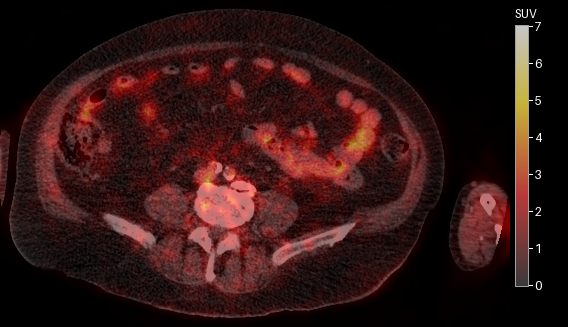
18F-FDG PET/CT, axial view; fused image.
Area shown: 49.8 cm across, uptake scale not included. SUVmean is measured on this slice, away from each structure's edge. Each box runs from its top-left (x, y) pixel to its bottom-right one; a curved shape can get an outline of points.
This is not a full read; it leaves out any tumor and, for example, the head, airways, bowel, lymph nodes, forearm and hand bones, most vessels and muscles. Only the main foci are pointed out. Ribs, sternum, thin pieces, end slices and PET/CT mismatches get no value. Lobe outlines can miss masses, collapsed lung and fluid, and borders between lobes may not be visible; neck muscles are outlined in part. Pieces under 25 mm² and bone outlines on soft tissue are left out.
Lower abdomen, at the iliac crests.
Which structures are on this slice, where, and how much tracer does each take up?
The left common iliac artery is at (224, 166) to (235, 179). Right common iliac artery at (207, 160) to (221, 173). Right common iliac vein at (198, 171) to (206, 178). Left deep back muscles (219, 252) to (271, 291): SUVmean 1.1. Right deep back muscles (153, 239) to (203, 282): SUVmean 1.0. Left psoas, (258, 192) to (294, 233), SUVmean 1.0. Right psoas (147, 185) to (188, 222): SUVmean 1.1. Left ilium outline (349, 222) (355, 222) (342, 239) (299, 251) (281, 264) (273, 265) (273, 254) (281, 246) (309, 239): SUVmean 1.3. Right ilium outline (104, 214) (115, 215) (149, 232) (154, 237) (151, 248) (144, 247) (128, 234) (113, 230) (102, 218): SUVmean 1.2. The vertebrae (parts of two levels) are at (195, 183) to (254, 227) and (189, 228) to (205, 238) and (193, 232) to (211, 250) and (229, 234) to (238, 247) and (218, 237) to (234, 253) and (207, 254) to (214, 279), SUVmean 2.2.